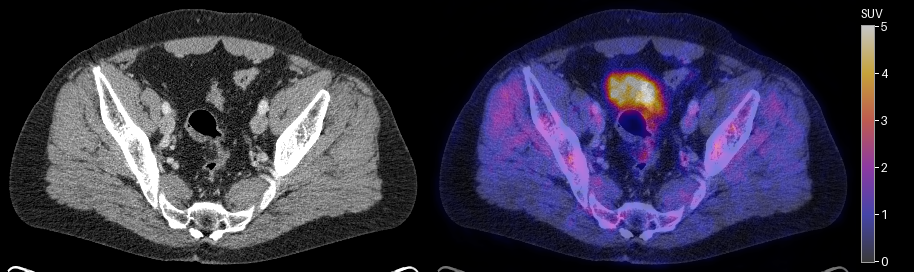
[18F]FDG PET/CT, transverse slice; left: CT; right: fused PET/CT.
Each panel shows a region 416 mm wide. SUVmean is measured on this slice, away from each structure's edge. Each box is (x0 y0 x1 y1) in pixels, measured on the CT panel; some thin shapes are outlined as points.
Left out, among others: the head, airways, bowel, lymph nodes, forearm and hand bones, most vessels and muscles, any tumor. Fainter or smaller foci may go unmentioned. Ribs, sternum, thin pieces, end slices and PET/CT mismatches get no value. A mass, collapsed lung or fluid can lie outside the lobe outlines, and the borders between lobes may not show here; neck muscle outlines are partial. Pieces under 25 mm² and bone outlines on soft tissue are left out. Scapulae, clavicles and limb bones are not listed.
Pelvic level.
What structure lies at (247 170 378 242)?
Left gluteus maximus, mean SUV 0.7.
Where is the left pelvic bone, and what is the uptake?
Outline 322,89 329,92 329,100 318,137 289,173 275,184 275,194 262,208 263,194 270,188 270,180 274,177 277,140; mean SUV 1.6.
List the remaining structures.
Right gluteus medius: outline 70,84 78,90 82,123 105,153 124,167 122,171 99,160 59,153 54,148 53,121 57,100 63,87; mean SUV 1.4
Right gluteus minimus: outline 85,75 92,81 99,117 118,144 119,153 108,148 86,120 79,91 79,81; mean SUV 1.5
Left gluteus minimus: outline 339,92 347,92 352,97 343,126 321,153 307,159 308,152 324,133 331,101; mean SUV 1.4
Right gluteus maximus: (48 152 166 240); mean SUV 0.8
Right iliac artery: (162 101 170 114)
Left iliopsoas muscle: (268 72 327 129); mean SUV 0.7
Right iliac vein: (160 115 175 134)
Left gluteus medius: (297 95 375 180); mean SUV 1.0
Left iliac vein: (251 114 267 133)
Left iliac artery: (257 98 267 114)
Right pelvic bone: outline 94,66 99,66 125,113 149,141 158,169 153,205 143,194 122,147 103,122; mean SUV 1.5
Sacrum: (159 194 253 240); mean SUV 1.3
Right iliopsoas muscle: (105 67 158 129); mean SUV 0.9
There is also increased uptake at (180 75 228 107) (peak above the display maximum of SUV 5).